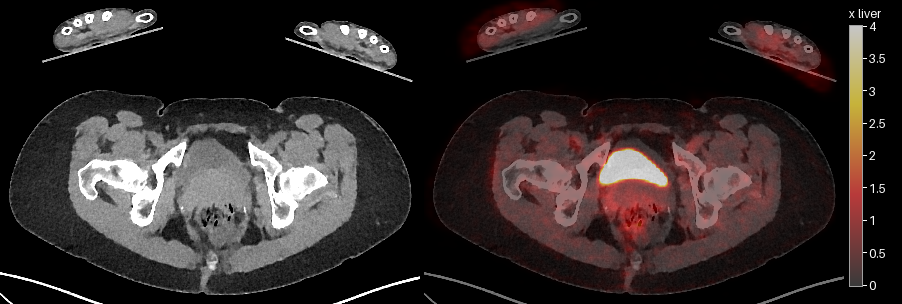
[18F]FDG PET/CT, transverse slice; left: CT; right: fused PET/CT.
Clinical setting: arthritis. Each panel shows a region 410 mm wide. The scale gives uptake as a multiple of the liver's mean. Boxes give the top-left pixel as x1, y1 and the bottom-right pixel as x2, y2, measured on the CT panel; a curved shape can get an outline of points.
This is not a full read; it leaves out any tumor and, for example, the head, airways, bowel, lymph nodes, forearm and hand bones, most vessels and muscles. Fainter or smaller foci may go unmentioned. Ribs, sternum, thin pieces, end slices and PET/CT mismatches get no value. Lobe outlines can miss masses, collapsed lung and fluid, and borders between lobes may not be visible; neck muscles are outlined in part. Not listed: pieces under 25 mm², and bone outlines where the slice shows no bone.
Pelvic level.
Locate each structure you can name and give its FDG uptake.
The urinary bladder is at x1=180 y1=140 x2=249 y2=182, peak above 4 times the liver's mean, the top of the scale. The left femoral artery is at x1=277 y1=131 x2=285 y2=140. The left femoral vein is at x1=266 y1=134 x2=279 y2=147. Right femoral vein: x1=151 y1=133 x2=162 y2=144. Left gluteus maximus, outline 340,202 350,205 346,218 302,249 253,269 233,270 228,264 234,251 281,236 307,221 320,208, mean uptake 0.3 times the liver's. The right gluteus maximus is at outline 76,196 86,201 104,202 137,233 187,248 192,253 192,263 189,266 165,263 119,243 80,215 74,204, mean uptake 0.3 times the liver's. Left iliopsoas x1=283 y1=133 x2=315 y2=160: mean uptake 0.3 times the liver's. Right iliopsoas x1=117 y1=131 x2=145 y2=153: mean uptake 0.4 times the liver's. Left acetabulum, superior pubic ramus and ischium outline 248,142 273,157 281,167 273,179 273,189 284,190 295,197 296,207 289,226 274,227 271,223 273,211 265,173 261,167 251,164: mean uptake 0.5 times the liver's. The right acetabulum, superior pubic ramus and ischium are at outline 183,141 187,142 187,147 181,164 168,163 162,170 162,187 152,221 145,226 133,223 134,194 143,188 153,190 157,186 153,165, mean uptake 0.5 times the liver's. The left femur is at x1=280 y1=164 x2=331 y2=200, mean uptake 0.3 times the liver's. Right femur, x1=77 y1=160 x2=148 y2=198, mean uptake 0.3 times the liver's.